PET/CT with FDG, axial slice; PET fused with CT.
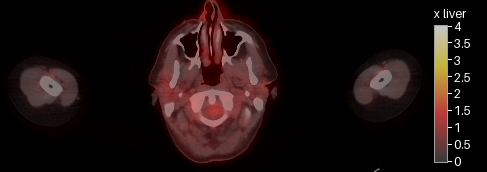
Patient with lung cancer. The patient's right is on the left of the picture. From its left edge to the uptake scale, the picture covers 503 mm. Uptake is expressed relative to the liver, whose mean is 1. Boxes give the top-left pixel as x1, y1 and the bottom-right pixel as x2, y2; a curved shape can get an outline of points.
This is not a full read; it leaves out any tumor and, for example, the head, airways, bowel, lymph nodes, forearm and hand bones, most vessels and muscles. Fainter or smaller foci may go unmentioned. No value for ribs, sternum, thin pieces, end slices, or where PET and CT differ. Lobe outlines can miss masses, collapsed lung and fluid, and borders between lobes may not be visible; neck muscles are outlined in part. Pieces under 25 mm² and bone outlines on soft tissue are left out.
Level of the upper cervical spine.
Anatomy and uptake:
- Left humerus: x1=371 y1=70 x2=390 y2=88
- Right humerus: x1=41 y1=77 x2=61 y2=95
- Cervical vertebrae (parts of two levels): outline 210,90 230,93 232,95 231,107 229,109 225,106 228,103 225,96 209,93 202,99 195,100 197,103 200,102 200,107 195,111 192,107 191,97 196,93 and x1=209 y1=95 x2=214 y2=103 and x1=201 y1=116 x2=225 y2=125